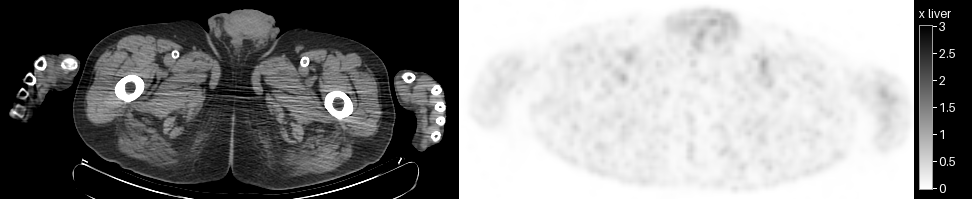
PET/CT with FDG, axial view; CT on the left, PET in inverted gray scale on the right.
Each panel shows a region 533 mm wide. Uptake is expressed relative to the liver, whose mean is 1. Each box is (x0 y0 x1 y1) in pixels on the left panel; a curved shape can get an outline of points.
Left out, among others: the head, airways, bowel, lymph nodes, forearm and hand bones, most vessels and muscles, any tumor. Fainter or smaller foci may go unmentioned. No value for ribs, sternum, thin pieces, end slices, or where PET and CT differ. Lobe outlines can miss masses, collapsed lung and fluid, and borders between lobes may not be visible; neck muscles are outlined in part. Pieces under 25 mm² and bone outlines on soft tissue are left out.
Upper thighs.
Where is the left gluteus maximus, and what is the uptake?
At (290 136 343 170); about 0.2 x liver.
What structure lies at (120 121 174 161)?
Right gluteus maximus, about 0.2 x liver.
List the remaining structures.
Left femur: (325 90 352 119); about 0.1 x liver
Right femur: (115 74 143 102); about 0.2 x liver